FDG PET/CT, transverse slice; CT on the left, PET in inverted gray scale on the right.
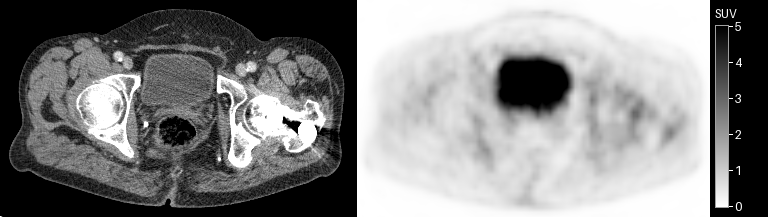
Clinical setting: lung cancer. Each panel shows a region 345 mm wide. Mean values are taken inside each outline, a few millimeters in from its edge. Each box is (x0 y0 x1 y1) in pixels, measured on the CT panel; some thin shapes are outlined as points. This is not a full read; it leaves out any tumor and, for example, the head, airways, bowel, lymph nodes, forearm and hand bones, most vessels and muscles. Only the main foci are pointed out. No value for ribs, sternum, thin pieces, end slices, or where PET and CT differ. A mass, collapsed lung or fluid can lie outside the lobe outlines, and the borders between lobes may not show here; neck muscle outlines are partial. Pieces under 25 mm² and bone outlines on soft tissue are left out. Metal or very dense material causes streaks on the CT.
Pelvis.
Structures:
- Bladder: (141 54 213 104); peak above the display maximum of SUV 5
- Left femoral artery: (247 61 256 71)
- Right external iliac or femoral artery: (113 52 122 60)
- Left femoral vein: (235 64 246 75)
- Right external iliac or femoral vein: (123 56 132 68)
- Left gluteus maximus: (192 153 317 191); mean SUV 0.7
- Right gluteus maximus: outline 36,130 94,150 113,163 149,173 156,178 156,189 149,194 140,194 44,162 30,149 30,136; mean SUV 0.6
- Right gluteus medius: (27 76 52 128); mean SUV 0.8
- Right gluteus minimus: (50 89 72 123)
- Left iliopsoas muscle: (258 70 286 94); mean SUV 1.0
- Right iliopsoas muscle: (80 47 112 74); mean SUV 0.8
- Left acetabulum, superior pubic ramus and ischium: (217 75 260 168); mean SUV 1.5
- Right pelvic bone around the acetabulum: (89 73 140 157); mean SUV 1.3
- Left femur: (243 93 325 152); mean SUV 1.5
- Right femur: (76 83 122 128); mean SUV 0.8